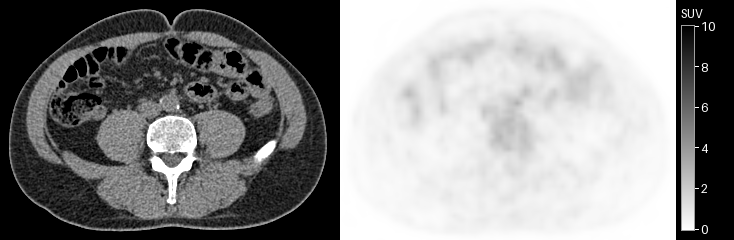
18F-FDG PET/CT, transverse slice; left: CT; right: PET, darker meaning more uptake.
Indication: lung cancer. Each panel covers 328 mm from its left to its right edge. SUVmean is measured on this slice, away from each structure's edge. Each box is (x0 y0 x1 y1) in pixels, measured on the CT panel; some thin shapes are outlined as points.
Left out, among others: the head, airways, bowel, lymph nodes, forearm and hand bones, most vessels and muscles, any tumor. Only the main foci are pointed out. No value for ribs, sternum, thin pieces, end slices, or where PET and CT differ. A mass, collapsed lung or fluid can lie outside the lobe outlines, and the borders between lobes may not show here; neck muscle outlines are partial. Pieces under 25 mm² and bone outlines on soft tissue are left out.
Level of the iliac crests.
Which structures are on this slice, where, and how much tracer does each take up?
[{"structure": "aorta", "location": "(166 96 176 109)"}, {"structure": "IVC", "location": "(140 101 160 115)"}, {"structure": "left paraspinal muscles", "location": "(180 167 242 214)", "uptake": "mean SUV 0.7"}, {"structure": "right paraspinal muscles", "location": "(100 170 165 216)", "uptake": "mean SUV 0.7"}, {"structure": "left psoas muscle", "location": "(197 110 242 154)", "uptake": "mean SUV 0.6"}, {"structure": "right psoas muscle", "location": "(100 110 144 159)", "uptake": "mean SUV 0.6"}, {"structure": "left iliac bone", "location": "(252 140 276 162)"}, {"structure": "vertebra", "location": "(148 116 196 152) and outline 188,156 194,159 190,168 177,175 174,202 168,202 168,177 164,172 152,168 152,161 159,158 166,167 174,169", "uptake": "mean SUV 2.1"}]